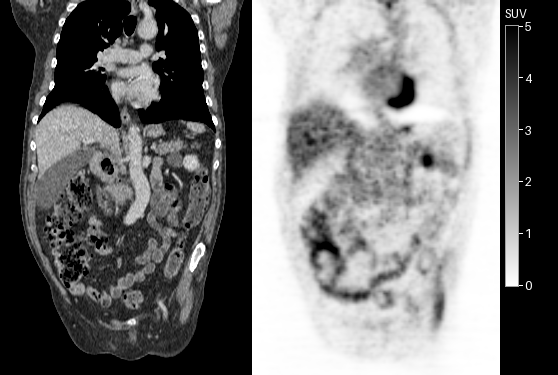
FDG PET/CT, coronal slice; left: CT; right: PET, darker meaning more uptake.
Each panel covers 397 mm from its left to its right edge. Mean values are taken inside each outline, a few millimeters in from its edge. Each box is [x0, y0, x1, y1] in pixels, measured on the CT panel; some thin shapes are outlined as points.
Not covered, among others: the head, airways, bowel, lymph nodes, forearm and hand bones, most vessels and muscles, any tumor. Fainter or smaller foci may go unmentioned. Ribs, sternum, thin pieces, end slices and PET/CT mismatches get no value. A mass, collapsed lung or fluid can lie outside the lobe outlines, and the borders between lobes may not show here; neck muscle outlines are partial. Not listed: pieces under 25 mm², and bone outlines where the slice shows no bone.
The plane lies in the middle of the trunk.
The gallbladder is at [37, 150, 89, 200], mean SUV 1.1. The left kidney is at [183, 154, 199, 171]. Liver [35, 105, 109, 179]: mean SUV 3.0. Lower lobe of the left lung [138, 88, 213, 128]: mean SUV 0.3. The lower lobe of the right lung is at [38, 81, 119, 126], mean SUV 0.6. Middle lobe of the right lung, [55, 60, 105, 91], mean SUV 0.7. Upper lobe of the left lung [148, 0, 202, 100]: mean SUV 0.6. Upper lobe of the right lung, [56, 0, 130, 66], mean SUV 0.5. Pancreas, [155, 141, 184, 155] and [101, 172, 116, 185], mean SUV 2.4. Spleen: [183, 122, 204, 132]. Stomach with its contents [147, 126, 163, 138]: mean SUV 2.8. Heart muscle [140, 81, 159, 104]: above the display maximum of SUV 5. Left atrium, [118, 66, 152, 98], mean SUV 2.6. The right atrium is at [109, 81, 122, 98], mean SUV 2.1. Left ventricle at [144, 90, 150, 98]. Aorta [124, 124, 150, 222] and [137, 22, 157, 38]: mean SUV 2.0. Left external iliac or femoral artery: [157, 298, 166, 320]. The left femoral vein is at [156, 311, 159, 318]. IVC, [106, 127, 123, 175] and [115, 99, 119, 100], mean SUV 2.1. The portal or splenic vein is at [81, 139, 92, 143] and [151, 144, 155, 149]. The pulmonary artery is at [104, 45, 152, 63], mean SUV 1.9. Left iliopsoas muscle [176, 262, 189, 303]: mean SUV 2.0. Left iliac bone, [189, 242, 204, 271], mean SUV 1.4. Left pubic bone near the pubic tubercle at [122, 319, 135, 323]. Left humerus at [206, 0, 219, 3]. The right ribs are at [67, 4, 75, 10] and [59, 19, 64, 25] and [54, 34, 59, 42] and [52, 58, 56, 66] and [49, 82, 53, 89] and [40, 96, 44, 104] and [32, 116, 37, 123] and [30, 141, 34, 149] and [31, 165, 34, 170]. The left ribs are at [191, 15, 198, 21] and [199, 30, 202, 38] and [200, 43, 204, 51] and [202, 60, 206, 68] and [202, 81, 207, 89] and [206, 96, 211, 106] and [212, 114, 216, 125] and [216, 139, 219, 147] and [214, 161, 217, 168].
There is a focus of increased uptake in the lower neck or upper chest, near the midline (SUV up to 4.4 here), at [135, 4, 137, 6].
Further areas of uptake in the abdomen or pelvis: [60, 236, 85, 256], [171, 156, 179, 166] and [103, 294, 107, 297]; brightest of these: peak above the display maximum of SUV 5.